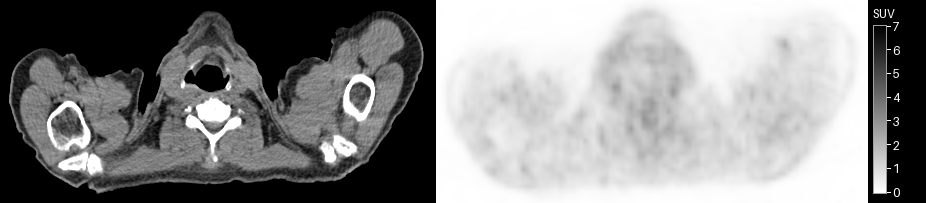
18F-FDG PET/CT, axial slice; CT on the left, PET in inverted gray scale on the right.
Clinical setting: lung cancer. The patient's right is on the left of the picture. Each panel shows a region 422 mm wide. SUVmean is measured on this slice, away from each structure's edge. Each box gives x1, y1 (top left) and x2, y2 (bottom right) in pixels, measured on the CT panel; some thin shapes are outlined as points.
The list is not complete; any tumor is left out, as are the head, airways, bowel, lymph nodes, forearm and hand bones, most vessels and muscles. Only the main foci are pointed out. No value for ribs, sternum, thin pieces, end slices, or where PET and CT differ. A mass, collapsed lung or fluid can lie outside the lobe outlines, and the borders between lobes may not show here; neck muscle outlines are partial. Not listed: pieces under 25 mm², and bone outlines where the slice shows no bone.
Middle of the neck.
| Structure | Location | Uptake |
|---|---|---|
| left deep back muscles (part) | x1=219 y1=134 x2=243 y2=158 | SUVmean 1.5 |
| right deep back muscles (part) | x1=176 y1=133 x2=203 y2=158 | SUVmean 1.3 |
| left clavicle | x1=322 y1=144 x2=335 y2=161 | - |
| right clavicle | x1=87 y1=155 x2=100 y2=172 | - |
| left humerus | x1=344 y1=73 x2=374 y2=120 | SUVmean 1.2 |
| right humerus | x1=47 y1=100 x2=88 y2=150 | SUVmean 0.7 |
| left scapula | x1=333 y1=136 x2=355 y2=155 | SUVmean 1.2 |
| right scapula | x1=59 y1=149 x2=88 y2=169 | SUVmean 0.9 |
| cervical vertebrae (parts of two levels) | x1=197 y1=99 x2=229 y2=119 and x1=185 y1=107 x2=190 y2=112 and x1=197 y1=110 x2=207 y2=119 and outline 188,114 199,120 204,129 211,134 223,130 234,117 239,117 241,123 239,126 225,130 215,140 211,149 207,134 199,127 188,126 | SUVmean 2.4 |